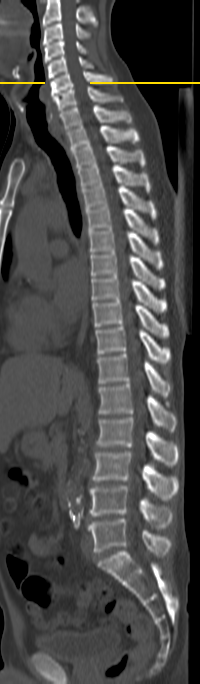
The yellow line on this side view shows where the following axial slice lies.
The line runs through the body of C6.
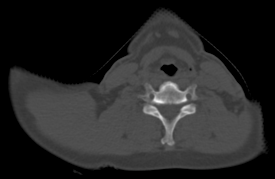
Transverse CT slice, bone window.
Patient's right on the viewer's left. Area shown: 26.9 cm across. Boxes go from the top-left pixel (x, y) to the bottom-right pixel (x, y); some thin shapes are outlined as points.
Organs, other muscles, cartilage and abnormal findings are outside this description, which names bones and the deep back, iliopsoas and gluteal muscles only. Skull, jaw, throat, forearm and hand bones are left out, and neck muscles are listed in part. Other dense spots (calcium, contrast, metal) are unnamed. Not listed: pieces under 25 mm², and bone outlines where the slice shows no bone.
[{"structure": "C6 vertebra", "location": "(139, 82) to (199, 103) and outline (154, 109) (169, 122) (182, 110) (194, 110) (194, 112) (183, 115) (176, 121) (171, 132) (173, 143) (168, 145) (165, 141) (162, 143) (166, 132) (163, 122) (158, 117) (143, 111)"}, {"structure": "part of C7", "location": "(182, 104) to (194, 109) and (143, 106) to (154, 109)"}, {"structure": "left deep back muscles (part)", "location": "(175, 118) to (204, 143)"}, {"structure": "right deep back muscles (part)", "location": "(131, 119) to (158, 143)"}]